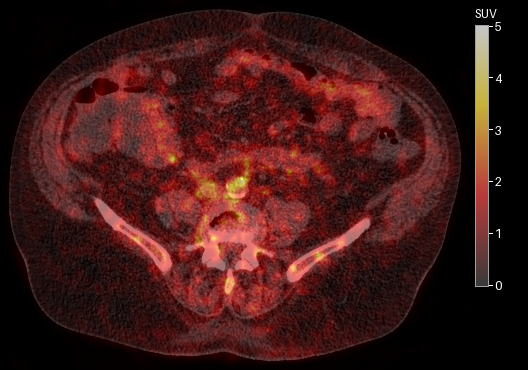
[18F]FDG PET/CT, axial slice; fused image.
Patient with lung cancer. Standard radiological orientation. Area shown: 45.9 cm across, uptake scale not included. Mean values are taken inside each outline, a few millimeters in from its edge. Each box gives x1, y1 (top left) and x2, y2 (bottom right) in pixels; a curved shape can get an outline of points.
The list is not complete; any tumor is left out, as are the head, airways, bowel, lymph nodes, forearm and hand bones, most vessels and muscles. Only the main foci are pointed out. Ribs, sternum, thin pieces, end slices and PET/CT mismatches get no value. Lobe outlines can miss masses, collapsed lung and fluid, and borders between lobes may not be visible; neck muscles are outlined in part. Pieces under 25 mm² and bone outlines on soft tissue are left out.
Lower abdomen, at the iliac crests.
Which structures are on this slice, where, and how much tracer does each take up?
Aorta at x1=227 y1=177 x2=246 y2=196. Inferior vena cava: x1=201 y1=183 x2=221 y2=194. Left deep back muscles, x1=236 y1=270 x2=283 y2=314, SUVmean 1.3. Right deep back muscles, x1=171 y1=261 x2=221 y2=313, SUVmean 1.1. Left gluteus medius: x1=322 y1=264 x2=331 y2=269. Right gluteus medius at x1=116 y1=235 x2=147 y2=260. The left psoas is at x1=265 y1=198 x2=307 y2=240, SUVmean 1.3. Right psoas x1=158 y1=190 x2=200 y2=225: SUVmean 1.2. Left ilium, outline 364,218 369,218 369,225 354,240 313,263 294,282 288,282 285,272 293,261 341,237, SUVmean 1.8. The right ilium is at outline 94,197 100,198 125,223 166,250 172,263 166,273 156,265 146,249 104,219, SUVmean 1.8. Vertebrae (parts of two levels), outline 228,218 241,229 255,230 250,243 259,249 270,250 272,256 258,251 255,254 258,265 255,266 242,256 247,244 234,240 218,242 218,253 203,262 203,246 185,248 188,244 210,241 208,230 and x1=208 y1=257 x2=224 y2=269 and x1=236 y1=260 x2=252 y2=269 and x1=225 y1=270 x2=234 y2=291, SUVmean 1.6.